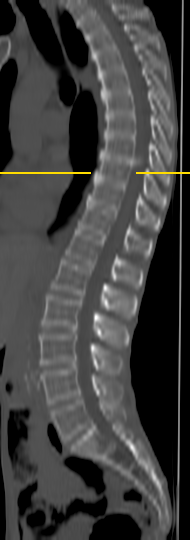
Sagittal CT along the spine; the yellow line, broken over the vertebra, marks the level of the next picture.
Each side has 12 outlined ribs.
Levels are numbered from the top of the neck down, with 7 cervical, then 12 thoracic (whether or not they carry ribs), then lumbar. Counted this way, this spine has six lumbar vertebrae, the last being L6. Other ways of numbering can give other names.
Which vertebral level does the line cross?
The line runs through the body of T10.
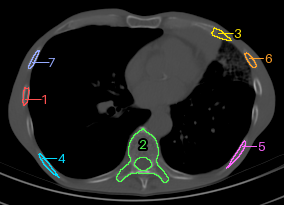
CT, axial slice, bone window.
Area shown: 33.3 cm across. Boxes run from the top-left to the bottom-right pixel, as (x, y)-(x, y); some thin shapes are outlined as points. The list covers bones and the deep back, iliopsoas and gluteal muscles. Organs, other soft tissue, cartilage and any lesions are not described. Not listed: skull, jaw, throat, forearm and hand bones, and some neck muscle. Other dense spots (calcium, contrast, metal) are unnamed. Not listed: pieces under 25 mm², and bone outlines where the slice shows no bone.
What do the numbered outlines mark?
1: right 7th rib
2: T10 vertebra
3: left 5th rib
4: right 9th rib
5: left 9th rib
6: left 6th rib
7: right 6th rib
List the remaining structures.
Part of T9: (140, 177)-(147, 187)
Left 7th rib: (254, 79)-(261, 95)
Left 8th rib: (252, 106)-(257, 123)
Left 10th rib: (160, 160)-(191, 178)
Right 5th rib: (59, 27)-(64, 30)
Right 8th rib: (27, 118)-(32, 135)
Right 10th rib: (90, 171)-(113, 182)
Sternum: (126, 15)-(161, 27)
Left deep back muscles: (148, 178)-(185, 191)
Right deep back muscles: (107, 177)-(140, 191)